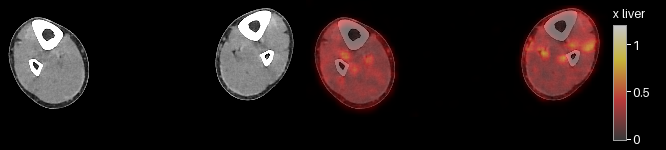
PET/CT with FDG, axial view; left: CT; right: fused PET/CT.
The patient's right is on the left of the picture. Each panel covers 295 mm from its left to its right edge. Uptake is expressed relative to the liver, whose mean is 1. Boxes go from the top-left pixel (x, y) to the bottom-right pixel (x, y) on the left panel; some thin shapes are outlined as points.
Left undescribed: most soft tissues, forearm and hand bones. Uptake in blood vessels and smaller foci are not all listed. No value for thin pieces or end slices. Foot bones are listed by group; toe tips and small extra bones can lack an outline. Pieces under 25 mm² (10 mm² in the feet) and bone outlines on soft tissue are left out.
Lower legs.
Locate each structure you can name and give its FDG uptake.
Structures:
Left fibula: (261, 50) to (274, 66)
Right fibula: (29, 59) to (42, 75)
Left tibia: (238, 8) to (271, 40); mean uptake 0.1 times the liver's
Right tibia: (32, 18) to (62, 49); mean uptake 0.1 times the liver's